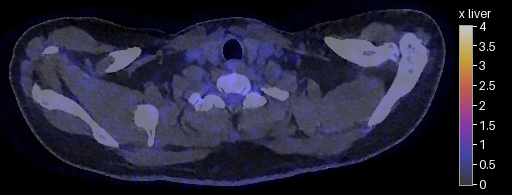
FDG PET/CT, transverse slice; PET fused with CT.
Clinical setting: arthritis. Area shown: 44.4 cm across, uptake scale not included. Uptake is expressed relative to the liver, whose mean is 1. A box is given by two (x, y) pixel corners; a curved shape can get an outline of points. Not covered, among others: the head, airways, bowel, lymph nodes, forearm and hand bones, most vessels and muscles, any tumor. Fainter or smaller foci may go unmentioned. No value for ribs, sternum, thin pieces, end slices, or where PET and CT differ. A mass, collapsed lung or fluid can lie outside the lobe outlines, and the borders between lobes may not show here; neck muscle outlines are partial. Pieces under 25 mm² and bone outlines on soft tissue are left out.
Level of the thoracic inlet.
[{"structure": "left lobe of the thyroid", "location": "(242, 38)-(257, 61)"}, {"structure": "right lobe of the thyroid", "location": "(204, 41)-(223, 63)", "uptake": "about 0.5 x liver"}, {"structure": "left paraspinal muscles", "location": "(240, 109)-(271, 137)", "uptake": "about 0.2 x liver"}, {"structure": "right paraspinal muscles", "location": "(197, 111)-(228, 141)", "uptake": "about 0.2 x liver"}, {"structure": "left clavicle", "location": "(321, 34)-(400, 64)", "uptake": "about 0.1 x liver"}, {"structure": "right clavicle", "location": "outline (136, 44) (143, 44) (145, 47) (125, 66) (98, 72) (105, 70) (112, 63) (113, 53)"}, {"structure": "left scapula", "location": "outline (407, 31) (413, 31) (429, 53) (426, 73) (420, 83) (396, 100) (377, 126) (367, 129) (368, 120) (401, 72) (399, 39)", "uptake": "about 0.4 x liver"}, {"structure": "right scapula", "location": "outline (50, 91) (79, 104) (117, 139) (120, 149) (107, 146) (96, 138) (85, 119) (59, 107) (46, 106) (35, 95) (39, 93) (48, 97) and (125, 104)-(154, 147) and (38, 47)-(63, 76)", "uptake": "about 0.3 x liver"}, {"structure": "vertebrae (parts of two levels)", "location": "(218, 73)-(249, 92) and (236, 87)-(264, 113) and (195, 94)-(223, 110)", "uptake": "about 0.4 x liver"}, {"structure": "right rib", "location": "(188, 92)-(200, 104)"}, {"structure": "left rib", "location": "(259, 87)-(289, 99)"}]